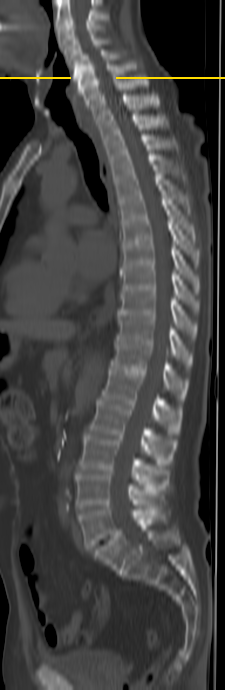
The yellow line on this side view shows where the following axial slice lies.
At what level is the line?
Level: C6.
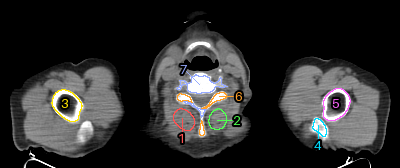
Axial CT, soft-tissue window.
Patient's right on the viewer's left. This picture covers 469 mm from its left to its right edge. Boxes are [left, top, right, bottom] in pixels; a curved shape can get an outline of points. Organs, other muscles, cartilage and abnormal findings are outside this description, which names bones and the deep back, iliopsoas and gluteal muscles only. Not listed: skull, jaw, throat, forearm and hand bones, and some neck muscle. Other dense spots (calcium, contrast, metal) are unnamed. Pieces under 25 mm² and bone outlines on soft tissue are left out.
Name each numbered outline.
1: right paraspinal muscles (part)
2: left paraspinal muscles (part)
3: right humerus
4: left scapula
5: left humerus
6: C7
7: C6
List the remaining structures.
Right scapula: [82, 122, 90, 127]